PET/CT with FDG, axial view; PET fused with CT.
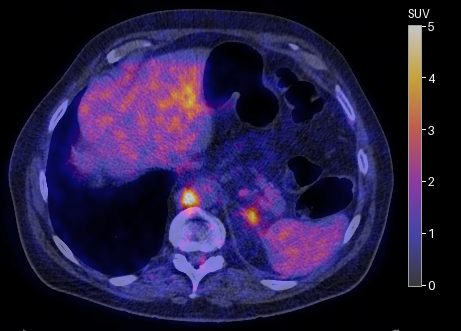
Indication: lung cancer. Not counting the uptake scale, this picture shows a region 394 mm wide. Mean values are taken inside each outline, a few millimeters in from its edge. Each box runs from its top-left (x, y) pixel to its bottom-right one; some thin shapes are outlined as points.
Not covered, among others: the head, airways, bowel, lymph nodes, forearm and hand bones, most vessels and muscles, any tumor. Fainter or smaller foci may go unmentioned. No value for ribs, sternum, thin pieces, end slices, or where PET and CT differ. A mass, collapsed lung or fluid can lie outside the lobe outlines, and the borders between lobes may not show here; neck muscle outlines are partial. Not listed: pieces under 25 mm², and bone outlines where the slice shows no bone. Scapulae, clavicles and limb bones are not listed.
Level of the lung bases and upper abdomen.
[{"structure": "left adrenal gland", "location": "(236, 204) to (246, 217)"}, {"structure": "liver", "location": "(72, 47) to (211, 186)", "uptake": "SUVmean 2.0"}, {"structure": "right lower lobe", "location": "(46, 96) to (175, 274)", "uptake": "SUVmean 0.3"}, {"structure": "pancreas", "location": "(256, 176) to (285, 214)", "uptake": "SUVmean 1.3"}, {"structure": "spleen", "location": "(263, 213) to (348, 275)", "uptake": "SUVmean 2.0"}, {"structure": "stomach", "location": "(203, 41) to (280, 129)", "uptake": "SUVmean 0.3"}, {"structure": "aorta", "location": "(190, 181) to (217, 208)", "uptake": "SUVmean 1.3 away from the focus"}, {"structure": "inferior vena cava", "location": "(153, 155) to (178, 169)", "uptake": "SUVmean 1.6"}, {"structure": "portal and splenic vein", "location": "(259, 198) to (265, 204)"}, {"structure": "left deep back muscles", "location": "(203, 273) to (265, 303)", "uptake": "SUVmean 0.6"}, {"structure": "right deep back muscles", "location": "(133, 272) to (188, 297)", "uptake": "SUVmean 0.9"}, {"structure": "vertebrae (parts of two levels)", "location": "outline (188, 209) (195, 210) (184, 215) (183, 225) (186, 229) (181, 238) (183, 242) (209, 247) (218, 241) (219, 246) (207, 251) (185, 251) (173, 245) (170, 239) (171, 226) and (176, 255) to (187, 265) and (205, 257) to (221, 265) and outline (174, 261) (186, 264) (194, 270) (201, 269) (202, 266) (213, 266) (220, 261) (221, 266) (213, 271) (205, 272) (193, 289) (190, 277) (186, 272) (177, 269)"}, {"structure": "right ribs", "location": "(50, 99) to (68, 128) and (39, 170) to (46, 198) and (53, 235) to (77, 263) and (109, 276) to (134, 285)"}, {"structure": "left ribs", "location": "(335, 85) to (354, 118) and (358, 149) to (366, 172) and (344, 215) to (360, 241) and (263, 281) to (295, 289)"}]
There is a focus of increased uptake at the edge of the aorta (peak above SUV 5, the top of the scale), at (183, 191) to (195, 204).
There is increased uptake at (251, 212) to (254, 219) (peak SUV 4.6 in this picture).